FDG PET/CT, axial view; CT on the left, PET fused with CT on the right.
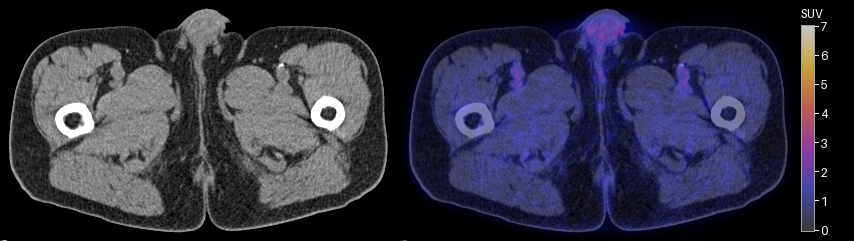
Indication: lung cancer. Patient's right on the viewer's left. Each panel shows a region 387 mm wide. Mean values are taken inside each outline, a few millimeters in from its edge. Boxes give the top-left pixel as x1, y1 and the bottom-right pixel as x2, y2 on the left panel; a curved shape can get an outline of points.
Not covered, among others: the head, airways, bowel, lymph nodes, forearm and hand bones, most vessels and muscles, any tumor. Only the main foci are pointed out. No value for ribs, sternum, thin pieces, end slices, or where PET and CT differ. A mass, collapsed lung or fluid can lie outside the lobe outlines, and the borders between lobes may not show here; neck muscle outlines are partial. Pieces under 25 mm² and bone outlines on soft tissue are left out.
Upper thighs.
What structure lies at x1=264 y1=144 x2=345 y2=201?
Left gluteus maximus, mean SUV 0.9.
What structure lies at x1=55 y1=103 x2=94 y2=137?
Right femur, mean SUV 0.8.
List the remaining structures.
Left femur: x1=311 y1=96 x2=344 y2=130; mean SUV 0.7
Right gluteus maximus: x1=53 y1=153 x2=159 y2=212; mean SUV 0.8